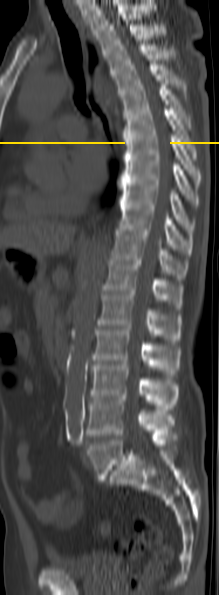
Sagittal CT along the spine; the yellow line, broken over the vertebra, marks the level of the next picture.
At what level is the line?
The slice is at T7.
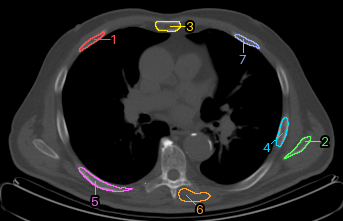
CT, axial slice, bone window.
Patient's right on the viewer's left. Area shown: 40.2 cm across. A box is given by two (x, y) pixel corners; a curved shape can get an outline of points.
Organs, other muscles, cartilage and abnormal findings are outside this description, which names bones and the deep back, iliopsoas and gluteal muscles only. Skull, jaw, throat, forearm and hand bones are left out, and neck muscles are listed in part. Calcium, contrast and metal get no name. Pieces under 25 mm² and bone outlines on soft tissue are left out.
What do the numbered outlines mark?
1: right 4th rib
2: left scapula
3: sternum
4: left 6th rib
5: right 7th rib
6: left deep back muscles
7: left 4th rib
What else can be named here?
Part of T6: (170, 189)-(175, 197)
T7 vertebra: (146, 141)-(195, 191)
Left 5th rib: (277, 67)-(287, 95)
Left 7th rib: outline (267, 163) (270, 164) (267, 170) (252, 185) (245, 189) (229, 190)
Right 5th rib: (55, 69)-(65, 92)
Right 6th rib: (57, 115)-(68, 143)
Right scapula: (33, 140)-(58, 158)
Right deep back muscles: (136, 187)-(169, 202)